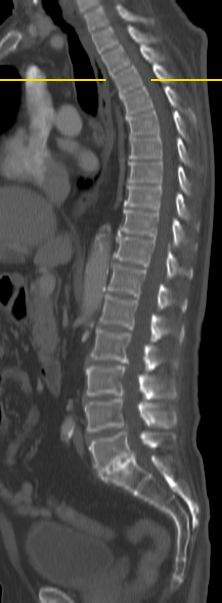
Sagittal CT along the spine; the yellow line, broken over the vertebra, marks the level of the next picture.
The line crosses the T4 vertebral body.
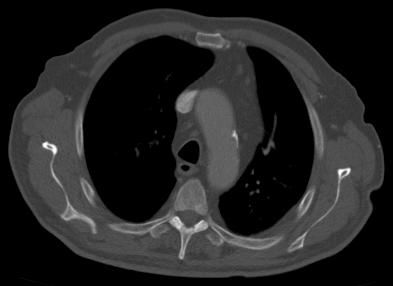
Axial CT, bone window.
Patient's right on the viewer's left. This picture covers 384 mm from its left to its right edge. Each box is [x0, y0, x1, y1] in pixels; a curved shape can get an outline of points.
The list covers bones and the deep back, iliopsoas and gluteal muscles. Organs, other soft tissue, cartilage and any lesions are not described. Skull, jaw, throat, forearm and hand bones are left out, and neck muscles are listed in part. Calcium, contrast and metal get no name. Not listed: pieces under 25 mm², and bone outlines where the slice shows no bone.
On this slice:
T4: [174, 180, 207, 213] and outline 169,220 181,223 186,228 207,225 204,230 191,234 182,258 179,258 182,236 179,229
Part of T5: [151, 225, 168, 236] and [208, 233, 222, 244] and [194, 220, 207, 225] and [172, 216, 181, 222]
Left rib 3: outline 306,102 310,103 311,108 315,111 321,128 321,158 316,148 316,136
Left rib 4: [297, 188, 315, 218]
Left rib 5: outline 208,214 217,225 235,236 281,238 264,248 232,244 209,225
Right rib 3: [75, 109, 82, 158]
Right rib 4: [82, 179, 94, 205]
Right rib 5: outline 171,209 172,213 165,222 141,235 115,230 109,225 147,223 163,217
Sternum: [196, 32, 224, 47]
Left scapula: outline 345,167 349,167 350,172 340,183 338,198 333,207 308,230 301,247 289,250 289,246 333,204 337,193 337,171
Right scapula: outline 45,141 57,148 52,168 69,202 93,220 94,232 81,220 66,220 61,216 66,207 65,195 51,174 51,153 42,146
Left paraspinal muscles: [189, 236, 219, 258]
Right paraspinal muscles: [148, 229, 179, 252]